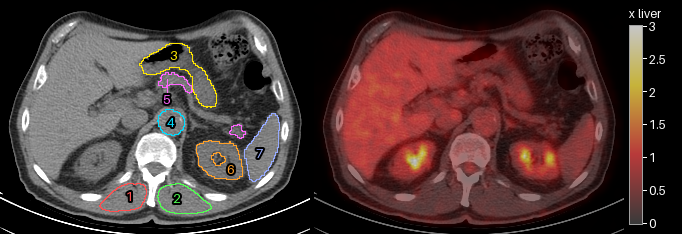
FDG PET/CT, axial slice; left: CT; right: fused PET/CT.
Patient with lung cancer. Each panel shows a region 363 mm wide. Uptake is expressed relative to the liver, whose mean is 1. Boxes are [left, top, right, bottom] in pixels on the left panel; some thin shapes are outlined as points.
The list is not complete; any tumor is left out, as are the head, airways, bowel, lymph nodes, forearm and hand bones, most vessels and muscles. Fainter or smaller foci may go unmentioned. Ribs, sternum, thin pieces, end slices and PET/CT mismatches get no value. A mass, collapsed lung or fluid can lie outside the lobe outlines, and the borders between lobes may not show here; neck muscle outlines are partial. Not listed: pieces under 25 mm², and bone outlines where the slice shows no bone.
The slice passes through the abdomen.
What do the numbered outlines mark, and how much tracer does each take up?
1: right deep back muscles, mean uptake 0.3 times the liver's
2: left deep back muscles, mean uptake 0.3 times the liver's
3: stomach, mean uptake 0.6 times the liver's
4: aorta, mean uptake 0.8 times the liver's
5: pancreas, mean uptake 0.7 times the liver's
6: left kidney, mean uptake 1.1 times the liver's
7: spleen, mean uptake 0.6 times the liver's
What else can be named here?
Left adrenal gland: [190, 118, 205, 129]
Right adrenal gland: [117, 129, 132, 134]
Right kidney: [75, 140, 120, 179]; mean uptake 1.5 times the liver's
Liver: [29, 33, 168, 178] and [141, 94, 151, 105]; mean uptake on this slice 1.0 times the whole liver's mean
Inferior vena cava: [121, 109, 147, 129]; mean uptake 0.8 times the liver's
Portal and splenic vein: [105, 98, 128, 110] and [197, 111, 230, 123]
Right psoas: [128, 155, 131, 162]
Vertebra: [136, 134, 175, 166] and outline 143,170 146,170 152,177 160,174 164,175 163,180 155,187 154,204 152,206 147,203 150,187 149,183 143,178; mean uptake 0.5 times the liver's
Right ribs: [34, 68, 45, 88] and [22, 110, 28, 130] and [34, 165, 48, 182] and [119, 171, 131, 181] and [81, 194, 100, 199]
Left ribs: [273, 81, 283, 99] and [281, 123, 287, 140] and [257, 172, 273, 187] and [183, 180, 194, 186] and [205, 194, 226, 199]
Increased uptake in or close to the left kidney lies at [208, 151, 214, 161] and [233, 156, 237, 161]; brightest of these: peak uptake 2.8 times the liver's mean. Increased uptake in or close to the right kidney lies at [93, 149, 110, 168]; peak above 3 times the liver's mean, the top of the scale.